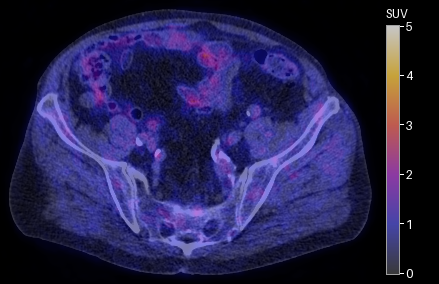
PET/CT with FDG, axial view; PET fused with CT.
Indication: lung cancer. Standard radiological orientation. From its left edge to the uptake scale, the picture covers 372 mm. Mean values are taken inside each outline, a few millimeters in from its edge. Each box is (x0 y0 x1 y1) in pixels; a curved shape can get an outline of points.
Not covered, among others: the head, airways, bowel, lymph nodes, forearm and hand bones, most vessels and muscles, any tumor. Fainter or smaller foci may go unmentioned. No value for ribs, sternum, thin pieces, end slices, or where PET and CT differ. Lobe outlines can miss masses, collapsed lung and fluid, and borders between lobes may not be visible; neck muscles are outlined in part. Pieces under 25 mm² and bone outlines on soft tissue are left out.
Pelvic level.
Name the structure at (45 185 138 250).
Right gluteus maximus, mean SUV 0.7.
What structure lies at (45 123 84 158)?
Right gluteus minimus.
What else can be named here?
Sacrum: outline 132,168 143,174 147,192 153,199 190,210 207,210 226,202 232,195 232,180 237,182 243,173 244,182 237,199 237,229 231,231 229,241 222,239 196,247 189,256 169,242 150,241 150,234 139,221 142,216 136,209 135,190 128,173; mean SUV 1.0
Left iliac artery: (247 105 260 116)
Left gluteus maximus: (233 193 348 255); mean SUV 0.7
Left iliac bone: outline 329,96 338,100 337,112 321,123 311,147 278,171 266,198 241,229 238,208 245,171 253,163 275,156 291,145 318,115; mean SUV 1.0
Right paraspinal muscles: (155 240 178 252)
Right iliopsoas muscle: (65 113 135 158); mean SUV 0.9
Right iliac vein: (145 139 155 150)
Right gluteus medius: (33 131 107 199); mean SUV 0.8
Left gluteus medius: (275 128 352 202); mean SUV 0.9
Right iliac bone: outline 50,91 57,93 61,113 79,140 101,156 126,163 134,193 138,227 135,232 119,213 102,166 86,153 71,147 59,136 50,120 38,112 38,103; mean SUV 1.0
Left iliac vein: (227 130 241 144)
Left gluteus minimus: outline 335,114 340,117 340,129 328,145 311,161 288,175 282,175 285,166 312,147 322,123; mean SUV 0.8
Left iliopsoas muscle: (244 99 321 158); mean SUV 0.9
Right iliac artery: (136 133 147 144)